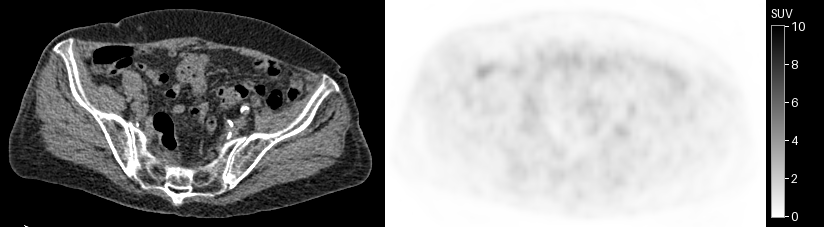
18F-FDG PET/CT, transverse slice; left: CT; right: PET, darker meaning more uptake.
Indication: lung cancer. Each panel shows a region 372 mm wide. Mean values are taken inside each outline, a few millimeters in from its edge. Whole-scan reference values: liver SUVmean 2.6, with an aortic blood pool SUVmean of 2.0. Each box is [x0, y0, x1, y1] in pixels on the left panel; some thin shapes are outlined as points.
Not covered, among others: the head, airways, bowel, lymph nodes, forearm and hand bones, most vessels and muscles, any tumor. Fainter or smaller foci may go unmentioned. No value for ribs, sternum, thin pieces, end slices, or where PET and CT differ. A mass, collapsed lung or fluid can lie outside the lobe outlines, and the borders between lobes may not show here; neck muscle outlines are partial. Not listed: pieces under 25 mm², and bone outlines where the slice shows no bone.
Pelvis.
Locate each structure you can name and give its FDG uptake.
[{"structure": "left iliac artery", "location": "[240, 104, 249, 114]"}, {"structure": "right iliac artery", "location": "[136, 94, 146, 99]"}, {"structure": "left iliac vein", "location": "[234, 115, 247, 128]"}, {"structure": "right iliac vein", "location": "[131, 101, 146, 113]"}, {"structure": "left gluteus maximus", "location": "outline 314,158 326,158 329,164 309,176 268,185 241,199 227,199 231,192 265,169", "uptake": "SUVmean 0.7"}, {"structure": "right gluteus maximus", "location": "outline 42,126 55,129 109,157 129,177 135,190 125,190 101,171 51,150 40,133", "uptake": "SUVmean 0.7"}, {"structure": "left gluteus medius", "location": "outline 337,108 346,109 347,127 335,153 299,154 260,164 270,152 323,128", "uptake": "SUVmean 0.7"}, {"structure": "right gluteus medius", "location": "outline 45,72 52,74 55,88 64,102 102,135 104,147 40,119 36,105 37,83", "uptake": "SUVmean 0.9"}, {"structure": "left gluteus minimus", "location": "outline 328,97 332,97 333,100 329,116 310,133 287,139 307,127 320,104", "uptake": "SUVmean 0.7"}, {"structure": "right gluteus minimus", "location": "outline 56,60 61,61 70,91 89,116 77,111 60,91"}, {"structure": "left iliopsoas", "location": "[251, 88, 313, 131]", "uptake": "SUVmean 1.0"}, {"structure": "right iliopsoas", "location": "[79, 66, 142, 111]", "uptake": "SUVmean 1.1"}, {"structure": "left ilium", "location": "outline 324,75 335,81 338,90 330,91 321,100 306,127 277,140 249,173 230,188 228,166 240,140 257,132 279,131 292,123 302,113", "uptake": "SUVmean 1.1"}, {"structure": "right ilium", "location": "outline 65,40 72,40 79,82 87,97 97,108 119,115 130,124 133,165 129,174 114,156 99,121 71,90 65,60 54,50 57,43", "uptake": "SUVmean 1.1"}, {"structure": "sacrum", "location": "outline 133,126 144,135 144,147 155,158 149,170 157,180 167,176 167,166 190,169 197,186 204,185 213,177 207,166 220,156 223,145 238,138 227,166 224,191 213,196 185,196 176,204 161,188 143,188 133,174 134,148 130,130", "uptake": "SUVmean 1.1"}]